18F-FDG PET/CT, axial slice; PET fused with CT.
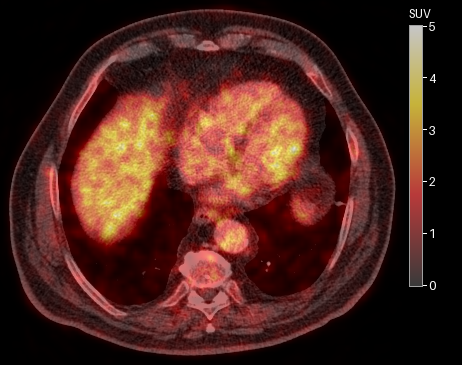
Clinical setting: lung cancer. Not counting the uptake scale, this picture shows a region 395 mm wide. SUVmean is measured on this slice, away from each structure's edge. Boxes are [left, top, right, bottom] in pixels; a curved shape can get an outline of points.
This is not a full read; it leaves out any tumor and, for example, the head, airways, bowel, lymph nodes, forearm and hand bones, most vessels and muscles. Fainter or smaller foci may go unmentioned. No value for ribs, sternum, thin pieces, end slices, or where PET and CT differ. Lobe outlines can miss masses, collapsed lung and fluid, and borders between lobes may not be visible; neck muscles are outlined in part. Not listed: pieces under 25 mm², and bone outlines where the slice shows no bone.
Lower chest and upper abdomen.
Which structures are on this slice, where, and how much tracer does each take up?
Anatomy and uptake:
- Liver: [72, 103, 160, 234]; SUVmean about 2.9
- Left lower lobe: [246, 176, 348, 295]; SUVmean about 0.7
- Right lower lobe: [59, 152, 192, 305]; SUVmean about 0.6
- Right middle lobe: outline 102,81 114,89 114,103 95,124 83,145 77,151 67,152 79,116; SUVmean about 0.5
- Left upper lobe: [321, 106, 349, 177]; SUVmean about 0.3
- Spleen: [298, 203, 312, 212]
- Myocardium: [233, 95, 306, 189]; SUVmean about 2.3
- Left atrium: [207, 173, 251, 202]; SUVmean about 2.4
- Right atrium: [175, 118, 226, 182]; SUVmean about 2.1
- Left ventricle: [239, 121, 289, 183]; SUVmean about 2.4
- Right ventricle: [199, 79, 282, 145]; SUVmean about 2.2
- Aorta: [215, 219, 248, 252]; SUVmean about 2.3
- Left deep back muscles: [216, 309, 269, 328]; SUVmean about 1.0
- Right deep back muscles: [147, 309, 203, 332]; SUVmean about 0.9
- Vertebrae (parts of three levels): outline 190,252 193,254 213,252 229,264 229,267 218,260 199,257 190,264 186,273 182,273 180,266 185,260 185,255 and [200, 281, 225, 286] and [188, 292, 201, 300] and [214, 292, 227, 300] and [187, 301, 229, 319] and [207, 324, 213, 331]
- Right ribs: outline 96,75 94,91 78,113 69,134 70,118 and [50, 167, 58, 215] and outline 67,258 110,306 126,314 112,314 102,308 79,285 and [161, 282, 186, 305]
- Left ribs: outline 310,61 322,75 331,97 326,97 319,91 315,82 307,75 312,67 309,65 and [346, 129, 357, 162] and outline 350,201 352,204 351,217 345,240 337,259 329,269 338,251 339,233 343,226 346,207 and [228, 281, 242, 299]